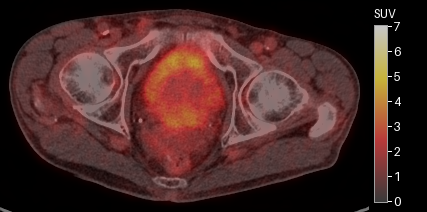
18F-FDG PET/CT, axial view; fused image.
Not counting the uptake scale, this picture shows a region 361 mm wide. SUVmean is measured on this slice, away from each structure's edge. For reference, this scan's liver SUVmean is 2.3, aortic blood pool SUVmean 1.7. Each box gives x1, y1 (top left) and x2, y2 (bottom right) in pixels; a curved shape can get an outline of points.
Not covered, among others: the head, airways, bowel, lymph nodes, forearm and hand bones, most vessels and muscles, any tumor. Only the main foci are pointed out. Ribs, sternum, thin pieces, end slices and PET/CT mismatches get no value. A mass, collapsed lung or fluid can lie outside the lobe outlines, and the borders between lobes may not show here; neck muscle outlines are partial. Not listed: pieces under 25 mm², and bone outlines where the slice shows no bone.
Pelvic level.
Anatomy and uptake:
Urinary bladder: x1=146 y1=44 x2=220 y2=116; peak SUV 4.4 in this picture
Left femoral artery: x1=264 y1=37 x2=276 y2=50
Right femoral artery: x1=98 y1=23 x2=108 y2=35
Left femoral vein: x1=249 y1=42 x2=263 y2=53
Right femoral vein: x1=110 y1=28 x2=120 y2=39
Left gluteus maximus: x1=198 y1=139 x2=325 y2=187; SUVmean 0.6
Right gluteus maximus: x1=35 y1=125 x2=148 y2=184; SUVmean 0.6
Right gluteus medius: x1=13 y1=63 x2=46 y2=119; SUVmean 0.7
Right gluteus minimus: x1=38 y1=87 x2=49 y2=107 and x1=38 y1=71 x2=43 y2=82
Left iliopsoas: x1=272 y1=48 x2=299 y2=69; SUVmean 0.8
Right iliopsoas: x1=66 y1=28 x2=99 y2=44; SUVmean 0.8
Left hip bone: outline 204,30 220,34 233,51 259,63 262,69 254,76 256,78 252,76 246,82 240,96 247,110 251,108 273,123 273,130 226,146 221,144 221,137 229,129 232,119 235,83 226,70 215,66 199,47 187,41 187,34; SUVmean 0.9
Right hip bone: outline 153,28 169,28 179,31 182,36 179,41 161,47 156,55 138,64 129,74 123,102 123,119 128,133 118,132 84,116 78,105 100,99 112,87 111,94 120,82 117,70 103,58 106,58 104,51 139,42; SUVmean 0.8
Coccyx or lowest sacrum: x1=157 y1=177 x2=183 y2=187
Left femur: x1=247 y1=69 x2=336 y2=137; SUVmean 0.5
Right femur: x1=59 y1=52 x2=114 y2=106; SUVmean 0.5
On PET there is increased uptake at x1=168 y1=56 x2=178 y2=65 and x1=188 y1=59 x2=198 y2=66, in or next to the urinary bladder (brightest of these: peak SUV 4.4 in this picture).